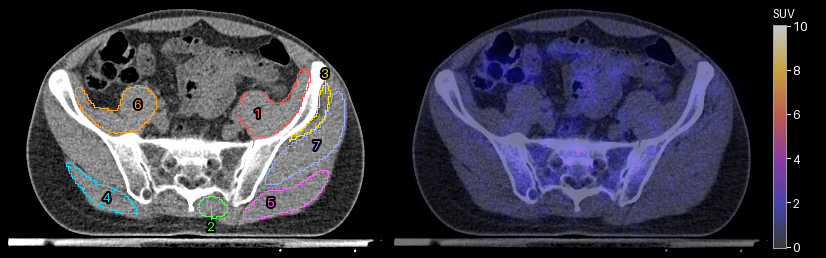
PET/CT with FDG, axial view; CT on the left, PET fused with CT on the right.
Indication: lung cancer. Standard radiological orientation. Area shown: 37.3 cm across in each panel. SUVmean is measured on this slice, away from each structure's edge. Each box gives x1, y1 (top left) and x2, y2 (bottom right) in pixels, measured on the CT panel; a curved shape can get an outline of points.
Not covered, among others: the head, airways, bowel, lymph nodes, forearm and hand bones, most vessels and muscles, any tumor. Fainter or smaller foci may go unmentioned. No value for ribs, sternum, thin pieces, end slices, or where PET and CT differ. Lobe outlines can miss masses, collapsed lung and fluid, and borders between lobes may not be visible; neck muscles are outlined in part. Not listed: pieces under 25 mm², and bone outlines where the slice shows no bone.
Pelvic level.
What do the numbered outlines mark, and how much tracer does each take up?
1: left iliopsoas, SUVmean about 0.9
2: left deep back muscles, SUVmean about 0.7
3: left gluteus minimus
4: right gluteus maximus, SUVmean about 0.6
5: left gluteus maximus, SUVmean about 0.7
6: right iliopsoas, SUVmean about 1.0
7: left gluteus medius, SUVmean about 0.8
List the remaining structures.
Left iliac artery: x1=232 y1=107 x2=238 y2=118
Right iliac artery: x1=157 y1=99 x2=165 y2=109
Left iliac vein: x1=225 y1=120 x2=242 y2=136
Right iliac vein: x1=152 y1=113 x2=167 y2=129
Right deep back muscles: x1=154 y1=191 x2=185 y2=215; SUVmean about 0.6
Right gluteus medius: x1=46 y1=103 x2=117 y2=181; SUVmean about 0.7
Left ilium: outline 315,61 325,64 328,74 318,89 314,117 278,147 251,200 236,206 233,199 247,155 256,141 280,132 295,117 306,97; SUVmean about 1.6
Right ilium: outline 58,69 65,70 74,100 87,118 109,135 134,136 131,143 148,182 146,203 135,200 127,192 126,182 106,142 75,120 52,92 49,78; SUVmean about 1.6
Sacrum: x1=134 y1=138 x2=251 y2=210; SUVmean about 1.7